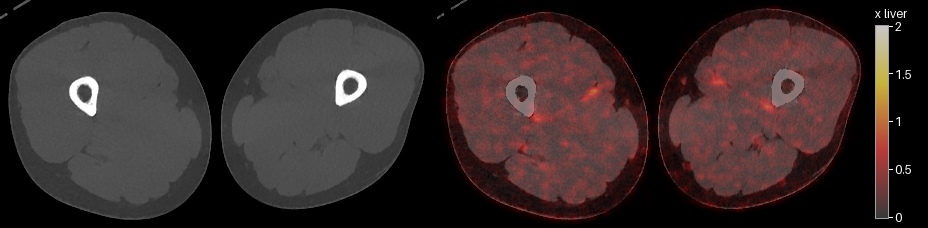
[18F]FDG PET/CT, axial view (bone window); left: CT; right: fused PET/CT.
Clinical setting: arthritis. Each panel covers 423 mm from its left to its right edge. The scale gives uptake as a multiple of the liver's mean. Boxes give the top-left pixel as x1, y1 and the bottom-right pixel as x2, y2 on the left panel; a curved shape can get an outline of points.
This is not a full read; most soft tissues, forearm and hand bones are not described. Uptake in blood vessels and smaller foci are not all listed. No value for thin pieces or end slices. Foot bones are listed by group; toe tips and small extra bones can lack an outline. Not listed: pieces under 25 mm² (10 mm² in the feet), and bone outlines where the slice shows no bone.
The slice passes through the thighs.
The left femur is at x1=334 y1=67 x2=367 y2=105, mean uptake 0.1 times the liver's. Right femur x1=69 y1=74 x2=98 y2=116: mean uptake 0.1 times the liver's.